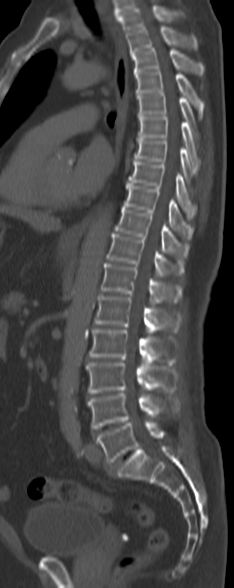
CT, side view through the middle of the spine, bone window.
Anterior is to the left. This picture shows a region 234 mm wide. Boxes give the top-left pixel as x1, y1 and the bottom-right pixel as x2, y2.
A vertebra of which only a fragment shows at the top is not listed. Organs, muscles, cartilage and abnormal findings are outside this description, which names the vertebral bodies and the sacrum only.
The vertebral bodies shown are:
- C7: x1=116 y1=0 x2=133 y2=9 (only partly shown)
- T1: x1=119 y1=11 x2=141 y2=29
- T2: x1=128 y1=30 x2=149 y2=51
- T3: x1=134 y1=51 x2=157 y2=70
- T4: x1=136 y1=72 x2=162 y2=92
- T5: x1=139 y1=94 x2=164 y2=113
- T6: x1=139 y1=117 x2=168 y2=137
- T7: x1=138 y1=141 x2=166 y2=161
- T8: x1=133 y1=165 x2=163 y2=185
- T9: x1=126 y1=186 x2=158 y2=210
- T10: x1=119 y1=210 x2=151 y2=236
- T11: x1=109 y1=236 x2=143 y2=262
- T12: x1=102 y1=265 x2=135 y2=292
- L1: x1=97 y1=297 x2=130 y2=323
- L2: x1=92 y1=330 x2=127 y2=356
- L3: x1=89 y1=363 x2=124 y2=392
- L4: x1=90 y1=395 x2=127 y2=425
- L5: x1=99 y1=424 x2=135 y2=460
- Sacrum and coccyx: x1=117 y1=447 x2=208 y2=578